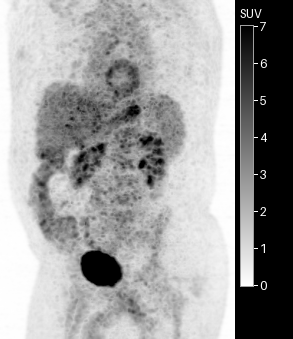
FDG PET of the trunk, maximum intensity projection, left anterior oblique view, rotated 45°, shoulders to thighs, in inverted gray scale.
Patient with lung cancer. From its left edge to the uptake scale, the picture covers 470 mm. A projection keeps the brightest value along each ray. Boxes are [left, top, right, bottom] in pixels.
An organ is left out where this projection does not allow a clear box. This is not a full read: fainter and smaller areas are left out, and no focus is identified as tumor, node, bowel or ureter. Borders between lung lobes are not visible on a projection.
The heart is at [74, 52, 142, 104], SUV up to 6.6 here. The liver is at [26, 80, 142, 171], around SUV 3.6 as projected. Spleen [133, 92, 187, 165]: around SUV 2.9 as projected. The left kidney is at [133, 128, 169, 191], peak above the display maximum of SUV 7. Right kidney [65, 139, 110, 192]: peak above the display maximum of SUV 7. Bladder, [78, 248, 124, 288], peak above the display maximum of SUV 7.
Focal uptake over the liver, at [40, 146, 65, 165]: SUV up to 6.4 here. There is a focus of increased uptake over the aorta (SUV up to 5.9 here), at [118, 138, 127, 148]. A focus of increased uptake lies over the spine, at [121, 127, 135, 137]; SUV up to 5.1 here.
Further increased uptake at [35, 170, 53, 189], [37, 188, 48, 202], [39, 218, 47, 227], [127, 308, 137, 314], [127, 298, 134, 306] and [66, 215, 75, 221] (brightest of these: SUV up to 6.1 here) lies outside the named organs, though on this projection it may overlap them.